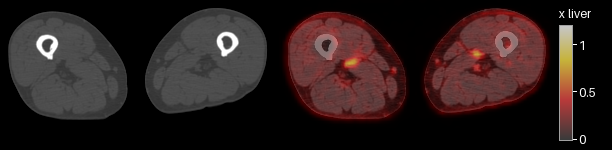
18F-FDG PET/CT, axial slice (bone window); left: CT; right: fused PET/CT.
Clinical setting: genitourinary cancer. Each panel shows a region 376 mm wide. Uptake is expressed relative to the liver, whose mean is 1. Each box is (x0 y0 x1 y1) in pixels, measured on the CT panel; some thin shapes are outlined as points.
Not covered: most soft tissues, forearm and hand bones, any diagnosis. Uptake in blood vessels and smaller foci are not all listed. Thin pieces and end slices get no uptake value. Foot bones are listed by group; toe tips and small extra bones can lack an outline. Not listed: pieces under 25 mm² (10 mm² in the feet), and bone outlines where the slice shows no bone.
The slice passes through the thighs.
On this slice:
Left femur: (216 31 238 56); mean uptake 0.2 times the liver's
Right femur: (35 34 58 59); mean uptake 0.1 times the liver's